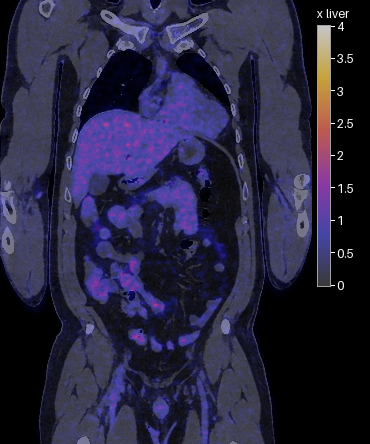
FDG PET/CT, coronal reformat; fused image.
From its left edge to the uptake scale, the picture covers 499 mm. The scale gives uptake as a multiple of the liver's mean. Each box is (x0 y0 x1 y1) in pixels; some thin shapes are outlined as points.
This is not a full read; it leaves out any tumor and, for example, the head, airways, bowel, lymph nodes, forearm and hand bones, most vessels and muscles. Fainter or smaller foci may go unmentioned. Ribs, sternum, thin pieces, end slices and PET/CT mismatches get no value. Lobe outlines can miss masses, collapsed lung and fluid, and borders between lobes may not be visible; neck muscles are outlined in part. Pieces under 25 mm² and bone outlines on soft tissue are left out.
The plane lies in the front part of the trunk.
The gallbladder is at (88 171 108 194), mean uptake 0.4 times the liver's. The liver is at (70 109 189 205), here 1.0 times the whole liver's mean. Right middle lobe (80 81 141 125): mean uptake 0.1 times the liver's. Left upper lobe outline 185,53 197,53 209,64 223,85 228,96 228,104 225,104 223,100 199,82 192,74 179,67 179,56: mean uptake 0.1 times the liver's. Right upper lobe, (95 49 151 87), mean uptake 0.1 times the liver's. Stomach, (178 135 204 164) and (118 169 155 188), mean uptake 0.5 times the liver's. The left thyroid lobe is at (155 0 165 15). Right thyroid lobe (143 0 154 19): mean uptake 0.4 times the liver's. The myocardium is at (194 99 227 129), mean uptake 0.6 times the liver's. The right atrium is at (136 84 156 114), mean uptake 0.7 times the liver's. The left ventricle is at (212 111 219 119). Right ventricle (155 79 217 137): mean uptake 0.8 times the liver's. Aorta: (156 58 165 73). Left external iliac or femoral artery: (199 370 203 380). Right external iliac or femoral artery: (110 365 121 388). Right femoral vein at (119 378 121 385). Pulmonary artery: (171 73 187 79). The left iliopsoas is at (204 321 221 382), mean uptake 0.2 times the liver's. Right iliopsoas, (93 335 112 388), mean uptake 0.2 times the liver's. Left ilium at (222 319 229 333). Right ilium: (85 323 92 333). The left clavicle is at (166 11 207 43), mean uptake 0.4 times the liver's. Right clavicle outline 102,9 111,11 123,23 146,26 146,33 142,42 134,34 126,33 118,25 107,22 102,17: mean uptake 0.3 times the liver's. The left femur is at (229 439 237 443). Right femur at (76 435 90 443). Left humerus, (294 173 309 187), mean uptake 0.1 times the liver's. The right humerus is at (38 0 53 15) and (4 180 9 189). Right ribs: (116 39 132 49) and (107 50 114 57) and (96 68 100 75) and (83 88 89 98) and (76 105 81 115) and (72 130 76 142) and (66 156 70 169) and (65 186 70 200). The left ribs are at (175 39 193 52) and (197 49 204 57) and (214 66 218 74) and (224 84 229 93) and (230 104 234 115) and (235 130 239 140) and (238 154 242 167) and (243 181 248 199).